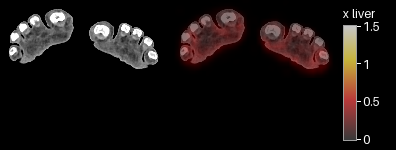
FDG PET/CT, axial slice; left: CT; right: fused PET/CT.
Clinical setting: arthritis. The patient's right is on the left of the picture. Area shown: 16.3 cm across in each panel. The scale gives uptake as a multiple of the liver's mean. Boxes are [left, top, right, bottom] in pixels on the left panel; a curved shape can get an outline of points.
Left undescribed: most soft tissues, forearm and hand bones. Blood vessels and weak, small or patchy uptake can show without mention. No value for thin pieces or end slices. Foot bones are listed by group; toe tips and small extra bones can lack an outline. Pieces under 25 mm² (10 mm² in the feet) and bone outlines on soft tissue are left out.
The slice passes through the ankles or feet.
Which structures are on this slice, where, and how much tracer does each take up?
Anatomy and uptake:
- Left toe bones: [94, 24, 108, 36] and [121, 26, 128, 33] and [134, 29, 140, 36] and [145, 40, 151, 45] and [149, 52, 156, 57]
- Right toe bones: [51, 12, 64, 22] and [20, 24, 27, 31] and [31, 17, 38, 23] and [12, 34, 18, 40] and [11, 49, 16, 54]